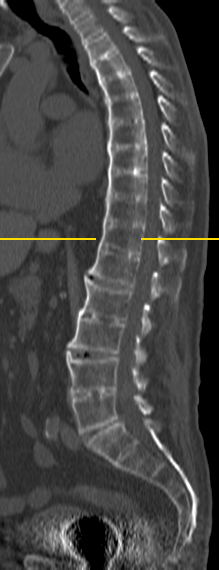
Sagittal CT along the spine; the yellow line, broken over the vertebra, marks the level of the next picture.
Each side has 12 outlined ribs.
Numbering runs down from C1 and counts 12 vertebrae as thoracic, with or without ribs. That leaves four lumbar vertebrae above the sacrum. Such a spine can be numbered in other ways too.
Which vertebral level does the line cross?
The slice is at T11.
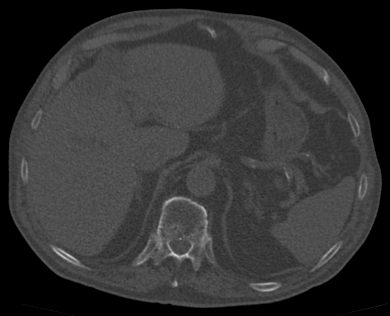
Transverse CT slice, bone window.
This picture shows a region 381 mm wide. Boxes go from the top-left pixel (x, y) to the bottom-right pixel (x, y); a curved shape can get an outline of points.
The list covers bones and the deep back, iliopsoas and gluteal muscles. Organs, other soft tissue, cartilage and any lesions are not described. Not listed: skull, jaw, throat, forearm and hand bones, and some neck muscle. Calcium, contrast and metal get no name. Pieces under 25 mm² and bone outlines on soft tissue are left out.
| Structure | Location |
|---|---|
| part of T10 | (172, 281) to (176, 286) |
| T11 vertebra | (154, 197) to (207, 264) |
| left 7th rib | (348, 114) to (359, 136) |
| left 8th rib | (359, 174) to (367, 200) |
| left 9th rib | (309, 242) to (341, 272) |
| left 10th rib | (249, 282) to (279, 290) |
| left 11th rib | (205, 241) to (211, 258) |
| right 8th rib | (31, 111) to (41, 129) |
| right 9th rib | (22, 159) to (27, 183) |
| right 10th rib | (52, 247) to (90, 269) |
| right 11th rib | (135, 237) to (156, 264) |
| left deep back muscles | (183, 270) to (236, 293) |
| right deep back muscles | (115, 265) to (171, 287) |